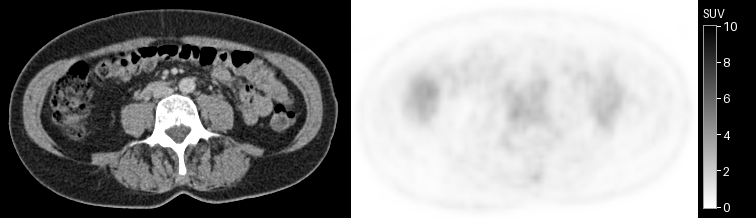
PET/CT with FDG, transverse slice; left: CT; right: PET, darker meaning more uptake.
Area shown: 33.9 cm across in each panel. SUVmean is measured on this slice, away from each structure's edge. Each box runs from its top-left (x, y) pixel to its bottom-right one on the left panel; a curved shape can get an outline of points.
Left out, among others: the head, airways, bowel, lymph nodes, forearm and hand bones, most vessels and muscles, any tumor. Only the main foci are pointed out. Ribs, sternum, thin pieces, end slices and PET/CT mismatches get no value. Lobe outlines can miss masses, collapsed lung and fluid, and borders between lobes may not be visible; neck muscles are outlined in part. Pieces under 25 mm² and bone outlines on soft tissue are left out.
Abdominal level.
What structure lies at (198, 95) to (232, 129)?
Left psoas, SUVmean about 0.8.
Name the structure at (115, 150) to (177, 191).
Right deep back muscles, SUVmean about 0.7.
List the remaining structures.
Inferior vena cava: (153, 84) to (171, 97)
Left deep back muscles: (189, 143) to (245, 188); SUVmean about 0.6
Right psoas: (123, 103) to (152, 134); SUVmean about 0.8
Aorta: (178, 78) to (194, 92)
Vertebra: outline (172, 95) (191, 99) (200, 125) (212, 133) (186, 144) (182, 153) (183, 174) (180, 174) (178, 153) (171, 146) (143, 142) (155, 129) (158, 103); SUVmean about 2.3